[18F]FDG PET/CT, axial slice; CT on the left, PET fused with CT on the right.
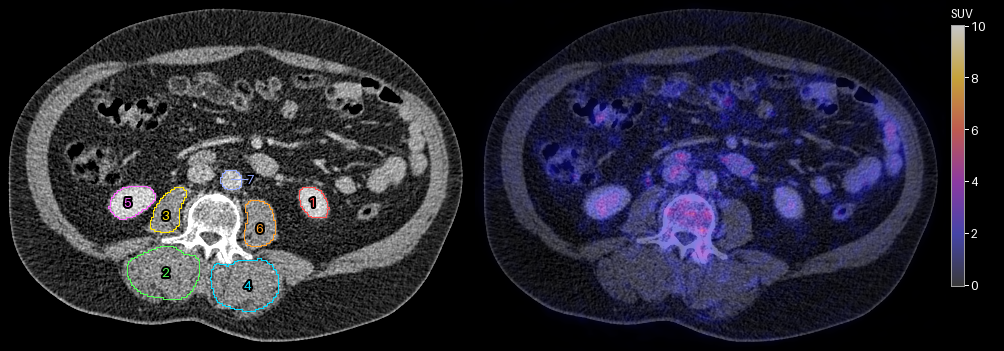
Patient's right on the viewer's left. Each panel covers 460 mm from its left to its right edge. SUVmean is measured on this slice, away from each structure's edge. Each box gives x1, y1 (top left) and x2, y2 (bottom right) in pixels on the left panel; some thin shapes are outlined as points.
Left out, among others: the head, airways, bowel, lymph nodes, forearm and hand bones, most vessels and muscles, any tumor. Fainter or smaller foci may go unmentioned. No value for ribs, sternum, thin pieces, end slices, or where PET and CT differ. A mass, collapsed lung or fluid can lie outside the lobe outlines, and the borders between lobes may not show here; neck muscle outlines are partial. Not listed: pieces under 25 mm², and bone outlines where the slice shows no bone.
Abdominal level.
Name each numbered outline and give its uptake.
1: left kidney
2: right paraspinal muscles, mean SUV 0.6
3: right psoas muscle, mean SUV 1.1
4: left paraspinal muscles, mean SUV 0.8
5: right kidney, mean SUV 2.5
6: left psoas muscle, mean SUV 0.8
7: aorta, mean SUV 1.8
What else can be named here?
IVC: x1=188 y1=164 x2=213 y2=182; mean SUV 2.6
Vertebra: x1=162 y1=195 x2=252 y2=262; mean SUV 2.9